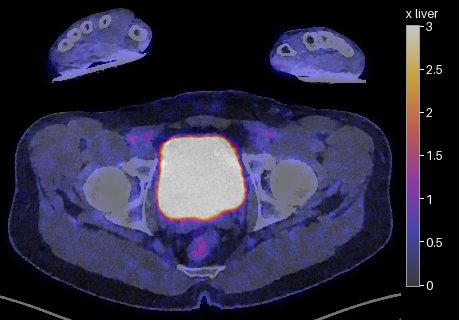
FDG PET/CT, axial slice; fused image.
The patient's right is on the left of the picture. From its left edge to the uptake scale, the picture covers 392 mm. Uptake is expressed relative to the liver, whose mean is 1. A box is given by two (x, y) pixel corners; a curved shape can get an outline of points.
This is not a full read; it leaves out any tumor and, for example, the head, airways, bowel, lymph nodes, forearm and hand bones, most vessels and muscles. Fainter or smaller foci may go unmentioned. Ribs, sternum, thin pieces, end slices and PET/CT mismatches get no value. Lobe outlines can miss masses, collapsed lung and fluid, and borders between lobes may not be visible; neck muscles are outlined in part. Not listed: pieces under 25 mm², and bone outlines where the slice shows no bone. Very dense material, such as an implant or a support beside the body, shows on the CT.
Pelvic level.
[{"structure": "urinary bladder", "location": "(158, 135)-(244, 209)", "uptake": "peak above 3 times the liver's mean, the top of the scale"}, {"structure": "left external iliac or femoral artery", "location": "(268, 128)-(277, 136)"}, {"structure": "right external iliac or femoral artery", "location": "(125, 134)-(133, 141)"}, {"structure": "left external iliac or femoral vein", "location": "(255, 131)-(268, 148)"}, {"structure": "right external iliac or femoral vein", "location": "(132, 135)-(145, 150)"}, {"structure": "left gluteus maximus", "location": "(220, 209)-(361, 290)", "uptake": "mean uptake 0.3 times the liver's"}, {"structure": "right gluteus maximus", "location": "(43, 215)-(182, 293)", "uptake": "mean uptake 0.2 times the liver's"}, {"structure": "left gluteus medius", "location": "(322, 182)-(348, 219)", "uptake": "mean uptake 0.3 times the liver's"}, {"structure": "right gluteus medius", "location": "(32, 149)-(74, 221)", "uptake": "mean uptake 0.3 times the liver's"}, {"structure": "left gluteus minimus", "location": "outline (331, 154) (334, 155) (336, 162) (333, 190) (321, 204) (309, 210) (309, 203) (325, 187)"}, {"structure": "right gluteus minimus", "location": "outline (66, 179) (70, 180) (80, 198) (95, 214) (99, 215) (100, 219) (92, 218) (64, 194) (63, 182)"}, {"structure": "left iliopsoas", "location": "(268, 126)-(313, 154)", "uptake": "mean uptake 0.3 times the liver's"}, {"structure": "right iliopsoas", "location": "(89, 129)-(128, 159)", "uptake": "mean uptake 0.3 times the liver's"}, {"structure": "left hip bone around the acetabulum", "location": "(241, 153)-(300, 230)", "uptake": "mean uptake 0.3 times the liver's"}, {"structure": "right hip bone around the acetabulum", "location": "(103, 158)-(157, 233)", "uptake": "mean uptake 0.4 times the liver's"}, {"structure": "sacrum", "location": "(176, 265)-(224, 278)"}, {"structure": "left femur", "location": "(269, 158)-(318, 204)", "uptake": "mean uptake 0.1 times the liver's"}, {"structure": "right femur", "location": "(83, 165)-(131, 212)", "uptake": "mean uptake 0.1 times the liver's"}]